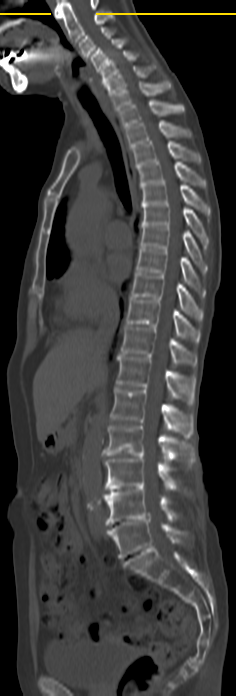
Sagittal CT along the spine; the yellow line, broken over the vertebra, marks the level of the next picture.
The slice is at C1, the atlas.
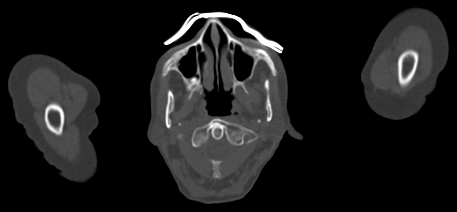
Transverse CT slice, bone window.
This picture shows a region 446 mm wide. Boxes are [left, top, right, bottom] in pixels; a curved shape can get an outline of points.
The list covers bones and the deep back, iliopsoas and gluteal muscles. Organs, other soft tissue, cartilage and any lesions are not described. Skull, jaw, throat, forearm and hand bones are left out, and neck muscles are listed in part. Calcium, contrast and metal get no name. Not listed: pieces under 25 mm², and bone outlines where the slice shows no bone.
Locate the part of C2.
At [211, 124, 222, 139] and [211, 161, 220, 177].
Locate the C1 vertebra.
At [191, 118, 259, 146] and [177, 134, 182, 139].
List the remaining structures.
Right humerus: [44, 102, 64, 136]
Left humerus: [397, 49, 418, 89]